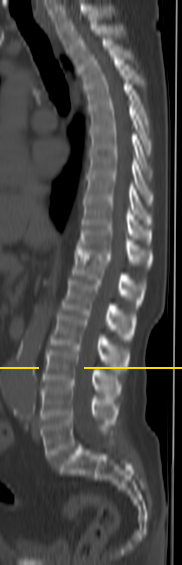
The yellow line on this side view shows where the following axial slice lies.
Level: L3.
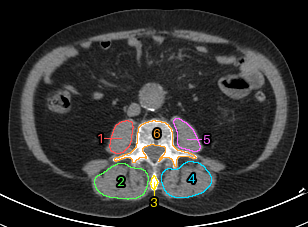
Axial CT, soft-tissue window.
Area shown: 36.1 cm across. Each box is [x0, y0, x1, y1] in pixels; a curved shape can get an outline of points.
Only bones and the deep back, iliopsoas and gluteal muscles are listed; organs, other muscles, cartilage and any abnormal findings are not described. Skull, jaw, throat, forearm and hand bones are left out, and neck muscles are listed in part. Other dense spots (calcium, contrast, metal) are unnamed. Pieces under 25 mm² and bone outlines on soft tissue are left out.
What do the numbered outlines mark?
1: right psoas
2: right deep back muscles
3: L2 vertebra
4: left deep back muscles
5: left psoas
6: L3 vertebra